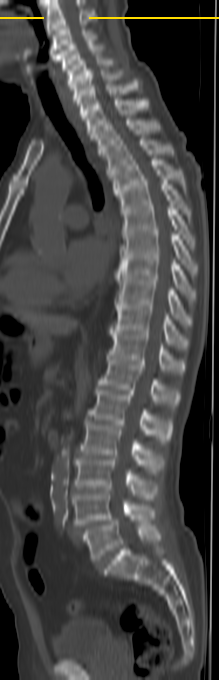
Sagittal CT along the spine; the yellow line, broken over the vertebra, marks the level of the next picture.
The line crosses the C2 vertebral body.
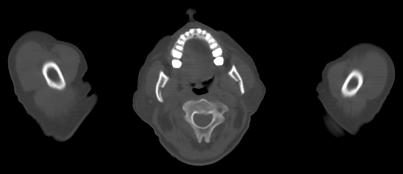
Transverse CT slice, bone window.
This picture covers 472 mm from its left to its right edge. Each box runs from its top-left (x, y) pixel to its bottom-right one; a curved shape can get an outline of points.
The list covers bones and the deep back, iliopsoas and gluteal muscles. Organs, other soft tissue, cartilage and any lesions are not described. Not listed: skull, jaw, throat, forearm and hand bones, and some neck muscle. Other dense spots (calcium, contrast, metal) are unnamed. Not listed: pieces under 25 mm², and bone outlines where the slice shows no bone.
On this slice:
- C2 vertebra: (183, 99) to (227, 142)
- Left humerus: (341, 69) to (362, 96)
- Right humerus: (42, 60) to (65, 90)